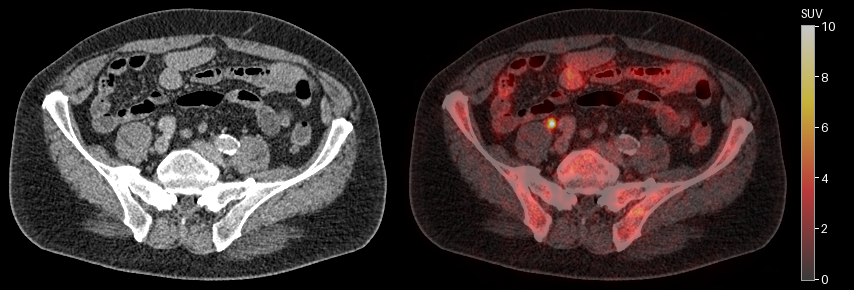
PET/CT with FDG, transverse slice; left: CT; right: fused PET/CT.
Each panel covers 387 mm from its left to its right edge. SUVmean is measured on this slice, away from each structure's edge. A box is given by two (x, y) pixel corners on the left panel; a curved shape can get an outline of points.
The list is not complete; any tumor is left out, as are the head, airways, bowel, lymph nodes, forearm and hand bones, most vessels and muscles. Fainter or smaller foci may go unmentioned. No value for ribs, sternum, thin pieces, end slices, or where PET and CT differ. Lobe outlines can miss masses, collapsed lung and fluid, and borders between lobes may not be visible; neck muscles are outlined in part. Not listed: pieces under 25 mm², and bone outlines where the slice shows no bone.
Pelvic level.
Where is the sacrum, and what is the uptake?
Outline (125, 167) (134, 167) (139, 176) (155, 182) (162, 189) (204, 189) (216, 182) (227, 184) (247, 179) (252, 179) (253, 186) (243, 197) (231, 198) (217, 211) (199, 205) (200, 194) (183, 192) (175, 193) (174, 205) (156, 206) (132, 192) (124, 178); mean SUV 2.0.
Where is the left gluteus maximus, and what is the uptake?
At (238, 227)-(297, 255); mean SUV 0.6.
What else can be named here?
Right gluteus medius: outline (46, 121) (52, 122) (74, 152) (111, 188) (122, 208) (117, 215) (110, 215) (93, 204) (64, 180) (50, 158) (44, 130); mean SUV 0.7
Left iliopsoas muscle: (232, 136)-(325, 180); mean SUV 0.8
Left pelvic bone: outline (339, 118) (352, 124) (352, 129) (335, 157) (315, 174) (262, 201) (241, 225) (240, 235) (218, 251) (213, 241) (215, 224) (247, 197) (256, 182) (287, 181) (309, 169) (324, 151) (333, 121); mean SUV 2.6
Left paraspinal muscles: (187, 219)-(211, 252); mean SUV 0.7
Vertebra: (156, 150)-(218, 180); mean SUV 3.1
Left iliac artery: (215, 134)-(239, 153); mean SUV 1.3
Right paraspinal muscles: (150, 211)-(179, 246); mean SUV 0.8
Right pelvic bone: outline (53, 90) (60, 90) (66, 96) (69, 125) (80, 145) (99, 163) (113, 169) (124, 167) (123, 178) (129, 195) (151, 218) (140, 241) (124, 223) (124, 209) (109, 181) (70, 142) (49, 110) (42, 106) (46, 95); mean SUV 2.6
Right iliac vein: (154, 136)-(168, 153)
Left gluteus medius: outline (346, 145) (353, 150) (353, 164) (345, 184) (333, 200) (319, 209) (269, 226) (250, 226) (252, 216) (267, 202) (322, 173); mean SUV 0.6
Left iliac vein: (192, 141)-(225, 164); mean SUV 1.4
Right iliac artery: (158, 116)-(174, 133)
Right gluteus maximus: (87, 216)-(123, 237); mean SUV 0.5
Right iliopsoas muscle: (84, 124)-(149, 164); mean SUV 0.9
There is also increased uptake at (146, 117)-(156, 129) and (167, 68)-(173, 81) (highest among them: peak above the display maximum of SUV 10), outside the named organs.